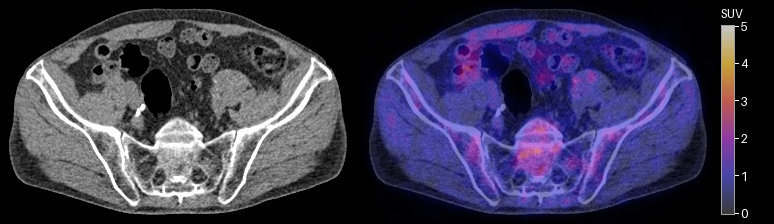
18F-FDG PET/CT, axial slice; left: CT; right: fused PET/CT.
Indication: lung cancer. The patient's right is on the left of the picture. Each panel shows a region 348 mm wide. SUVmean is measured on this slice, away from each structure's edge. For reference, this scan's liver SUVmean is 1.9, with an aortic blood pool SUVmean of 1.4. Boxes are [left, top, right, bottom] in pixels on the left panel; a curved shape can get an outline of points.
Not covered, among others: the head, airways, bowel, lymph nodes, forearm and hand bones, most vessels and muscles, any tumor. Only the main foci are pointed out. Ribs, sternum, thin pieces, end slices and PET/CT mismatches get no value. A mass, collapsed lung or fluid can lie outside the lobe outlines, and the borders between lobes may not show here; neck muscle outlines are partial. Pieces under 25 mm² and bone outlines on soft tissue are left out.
Pelvic level.
Left iliac artery: [213, 70, 228, 84]. Right iliac artery at [125, 81, 135, 92]. Left iliac vein at [213, 96, 224, 114]. Right iliac vein at [127, 92, 140, 107]. Left deep back muscles at [192, 198, 211, 204]. Right deep back muscles at [145, 195, 172, 204]. Left gluteus maximus [242, 158, 312, 198]: SUVmean 0.7. Right gluteus maximus [39, 159, 118, 201]: SUVmean 0.7. Left gluteus medius outline 327,95 334,96 337,111 331,132 323,143 278,158 261,168 253,168 256,156 272,139 314,115: SUVmean 0.8. Right gluteus medius [18, 96, 95, 164]: SUVmean 1.0. The left gluteus minimus is at outline 319,85 323,85 323,95 317,109 291,128 273,135 276,127 285,124 301,111, SUVmean 0.8. The right gluteus minimus is at outline 28,85 34,85 47,106 80,137 73,137 48,123 28,97, SUVmean 0.9. Left iliopsoas [219, 64, 306, 124]: SUVmean 0.8. Right iliopsoas, [55, 72, 128, 123], SUVmean 0.8. Left ilium outline 312,58 328,68 331,78 319,81 300,111 263,138 243,184 231,200 222,203 219,192 229,171 227,167 236,133 258,124 283,107 306,75: SUVmean 1.2. Right ilium, outline 39,61 43,62 64,100 76,112 120,133 126,174 132,184 129,195 134,204 113,186 87,136 59,117 41,87 27,78 28,70, SUVmean 1.2. Sacrum [122, 118, 234, 201]: SUVmean 1.4.